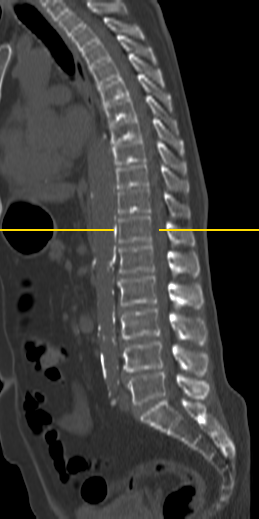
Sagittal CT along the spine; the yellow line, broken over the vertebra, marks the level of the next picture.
Level: T12.
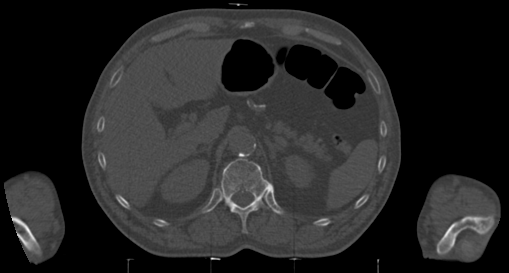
CT, axial slice, bone window.
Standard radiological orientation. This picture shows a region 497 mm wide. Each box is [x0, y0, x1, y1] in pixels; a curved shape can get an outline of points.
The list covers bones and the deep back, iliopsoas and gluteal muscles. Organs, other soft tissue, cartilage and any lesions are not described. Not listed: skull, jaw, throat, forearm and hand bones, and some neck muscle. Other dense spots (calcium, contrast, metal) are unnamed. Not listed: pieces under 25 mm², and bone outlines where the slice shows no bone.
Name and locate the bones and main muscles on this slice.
T12 vertebra at [221, 159, 267, 233]. The left 7th rib is at [366, 69, 379, 93]. The left 8th rib is at [380, 120, 385, 135]. Left 9th rib: [378, 156, 385, 171]. Left 10th rib: [355, 194, 368, 207]. Left 11th rib at [314, 219, 330, 225]. The left 12th rib is at [265, 190, 283, 213]. Right 7th rib at [111, 66, 122, 85]. Right 8th rib: [97, 116, 103, 130]. Right 9th rib at [98, 151, 105, 168]. Right 10th rib at [115, 194, 128, 208]. The right 11th rib is at [154, 219, 168, 225]. Right 12th rib: [201, 189, 221, 213]. Left humerus at [437, 215, 493, 254]. The right humerus is at [13, 216, 40, 254]. Left deep back muscles at [249, 214, 314, 244]. The right deep back muscles are at [169, 216, 237, 242].